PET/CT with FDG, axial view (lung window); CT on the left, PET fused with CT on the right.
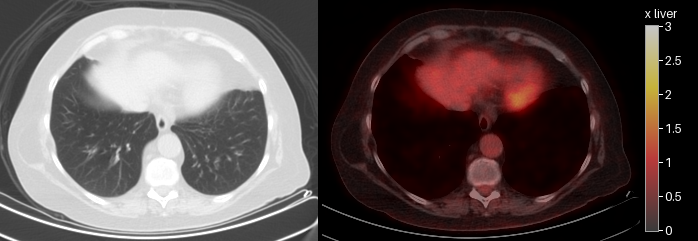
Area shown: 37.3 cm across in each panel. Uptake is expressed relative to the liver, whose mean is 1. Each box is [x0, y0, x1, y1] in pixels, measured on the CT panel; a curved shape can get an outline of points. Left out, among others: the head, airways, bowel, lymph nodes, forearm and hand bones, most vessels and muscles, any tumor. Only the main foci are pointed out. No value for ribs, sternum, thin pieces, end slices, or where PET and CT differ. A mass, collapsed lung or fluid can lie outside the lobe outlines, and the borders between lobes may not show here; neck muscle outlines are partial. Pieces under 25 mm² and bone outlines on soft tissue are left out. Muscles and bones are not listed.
Lower chest and upper abdomen.
[{"structure": "liver", "location": "[98, 52, 178, 104]", "uptake": "mean uptake on this slice 0.9 times the whole liver's mean"}, {"structure": "left lower lobe", "location": "[171, 89, 266, 195]", "uptake": "mean uptake 0.1 times the liver's"}, {"structure": "right lower lobe", "location": "[50, 74, 157, 197]", "uptake": "mean uptake 0.2 times the liver's"}, {"structure": "right middle lobe", "location": "[57, 56, 96, 83]"}, {"structure": "myocardium", "location": "[181, 69, 222, 111]"}, {"structure": "right ventricle", "location": "[171, 61, 210, 83]"}, {"structure": "aorta", "location": "[157, 134, 180, 156]", "uptake": "mean uptake 0.6 times the liver's"}, {"structure": "inferior vena cava", "location": "[123, 96, 147, 110]", "uptake": "mean uptake 0.8 times the liver's"}]